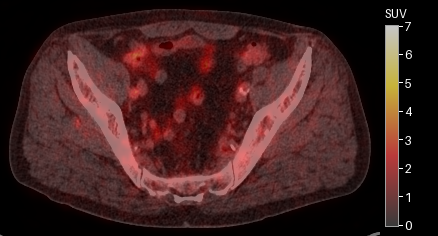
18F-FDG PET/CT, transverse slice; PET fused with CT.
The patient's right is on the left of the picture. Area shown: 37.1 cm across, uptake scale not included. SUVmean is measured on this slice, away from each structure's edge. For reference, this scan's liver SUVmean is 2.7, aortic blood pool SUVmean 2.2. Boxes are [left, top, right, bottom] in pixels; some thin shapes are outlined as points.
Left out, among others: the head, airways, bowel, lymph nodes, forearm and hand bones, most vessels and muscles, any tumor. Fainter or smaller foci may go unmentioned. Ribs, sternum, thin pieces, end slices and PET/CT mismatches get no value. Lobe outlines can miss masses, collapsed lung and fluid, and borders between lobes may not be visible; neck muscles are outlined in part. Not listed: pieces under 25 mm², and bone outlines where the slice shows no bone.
Pelvis.
Anatomy and uptake:
- Left iliac artery: [239, 81, 249, 92]
- Right iliac artery: [138, 79, 146, 92]
- Left iliac vein: [236, 91, 246, 101]
- Right iliac vein: [128, 88, 144, 98]
- Left gluteus maximus: [231, 148, 350, 206]; SUVmean 0.7
- Right gluteus maximus: [25, 139, 146, 210]; SUVmean 0.6
- Left gluteus medius: [279, 67, 349, 149]; SUVmean 0.8
- Right gluteus medius: outline 42,62 49,65 53,93 64,112 100,141 106,147 104,150 70,140 42,143 34,138 28,117 34,71; SUVmean 0.7
- Left gluteus minimus: outline 315,54 323,54 329,61 317,100 297,123 284,124 307,90 311,57; SUVmean 0.9
- Right gluteus minimus: outline 54,54 63,57 67,81 92,116 96,129 85,126 62,100 51,66; SUVmean 0.9
- Left iliopsoas: [250, 42, 306, 106]; SUVmean 0.9
- Right iliopsoas: [70, 39, 127, 100]; SUVmean 0.8
- Left ilium: outline 308,47 310,69 303,95 270,137 246,177 234,186 234,156 254,114 274,101 288,86; SUVmean 1.6
- Right ilium: outline 68,51 78,57 93,84 120,108 133,160 140,170 138,180 131,180 101,127 74,92 68,70; SUVmean 1.4
- Sacrum: [141, 162, 233, 203]; SUVmean 1.2